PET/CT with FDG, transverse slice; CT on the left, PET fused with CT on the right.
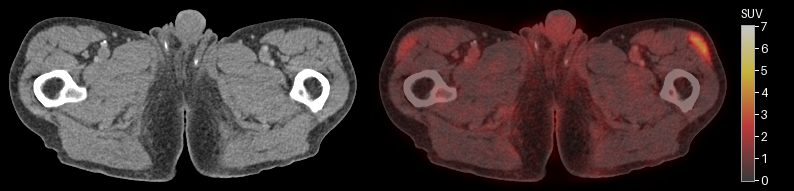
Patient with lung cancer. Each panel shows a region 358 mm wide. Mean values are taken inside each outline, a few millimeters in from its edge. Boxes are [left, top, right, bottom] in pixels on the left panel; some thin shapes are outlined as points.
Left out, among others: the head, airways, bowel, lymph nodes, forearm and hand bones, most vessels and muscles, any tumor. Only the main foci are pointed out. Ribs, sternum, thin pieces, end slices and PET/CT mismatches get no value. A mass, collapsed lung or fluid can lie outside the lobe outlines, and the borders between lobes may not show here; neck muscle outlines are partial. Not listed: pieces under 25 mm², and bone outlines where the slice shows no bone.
Upper thighs.
On this slice:
Left gluteus maximus: [228, 115, 313, 163]; SUVmean 0.7
Right gluteus maximus: [54, 115, 145, 166]; SUVmean 0.7
Left femur: [289, 69, 329, 111]; SUVmean 0.6
Right femur: [33, 70, 86, 107]; SUVmean 0.6